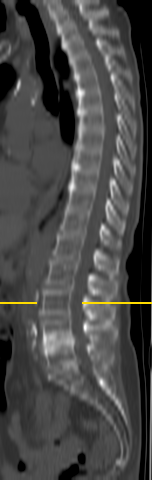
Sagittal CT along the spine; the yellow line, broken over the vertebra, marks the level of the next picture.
Level: L3.
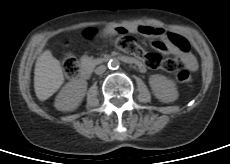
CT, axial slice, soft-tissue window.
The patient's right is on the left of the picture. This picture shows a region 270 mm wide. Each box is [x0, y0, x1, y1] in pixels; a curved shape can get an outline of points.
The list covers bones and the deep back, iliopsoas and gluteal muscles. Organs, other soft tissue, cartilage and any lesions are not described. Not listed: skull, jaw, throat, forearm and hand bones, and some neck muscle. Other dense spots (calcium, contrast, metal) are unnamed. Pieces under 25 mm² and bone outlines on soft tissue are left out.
L3 at outline 115,73 123,74 130,80 131,99 142,107 123,110 119,129 118,116 114,110 96,110 105,100 102,91 105,79. The left paraspinal muscles are at [125, 112, 165, 137]. The right paraspinal muscles are at [75, 116, 116, 140]. The left psoas muscle is at [135, 79, 149, 102]. Right psoas muscle at [86, 84, 98, 106].